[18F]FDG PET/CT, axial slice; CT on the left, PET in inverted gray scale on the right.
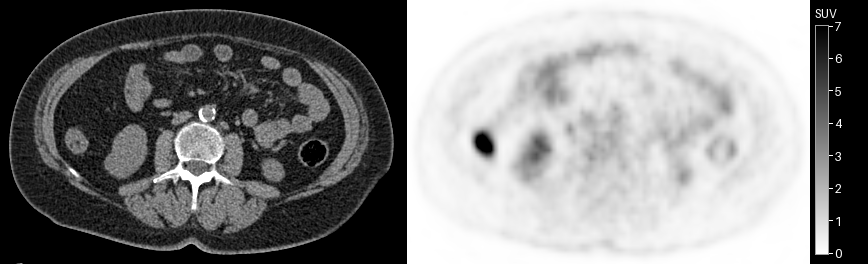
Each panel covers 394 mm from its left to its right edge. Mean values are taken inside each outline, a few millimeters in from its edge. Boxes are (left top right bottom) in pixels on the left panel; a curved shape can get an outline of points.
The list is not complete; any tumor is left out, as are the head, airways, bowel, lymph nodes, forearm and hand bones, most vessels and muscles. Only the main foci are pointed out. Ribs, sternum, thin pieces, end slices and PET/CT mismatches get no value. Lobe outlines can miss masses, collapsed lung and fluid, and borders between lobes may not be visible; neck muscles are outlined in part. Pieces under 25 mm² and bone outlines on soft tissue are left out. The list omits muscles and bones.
Abdomen.
The left kidney is at (262 158 284 181). Right kidney, (104 125 146 177), SUVmean 3.1. Aorta, (198 105 215 121), SUVmean 1.9. Inferior vena cava at (173 111 191 124).
On PET there is increased uptake at (124 139 140 160), in or next to the right kidney (peak SUV 4.9 in this picture).
Further areas of uptake in the abdomen or pelvis: (67 131 86 155); peak above SUV 7, the top of the scale.